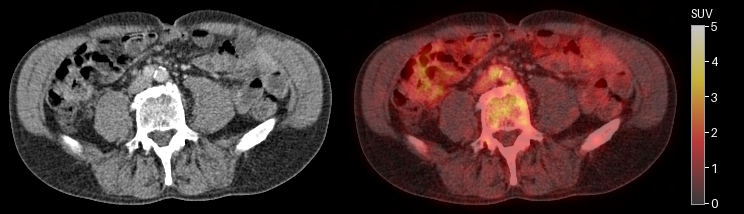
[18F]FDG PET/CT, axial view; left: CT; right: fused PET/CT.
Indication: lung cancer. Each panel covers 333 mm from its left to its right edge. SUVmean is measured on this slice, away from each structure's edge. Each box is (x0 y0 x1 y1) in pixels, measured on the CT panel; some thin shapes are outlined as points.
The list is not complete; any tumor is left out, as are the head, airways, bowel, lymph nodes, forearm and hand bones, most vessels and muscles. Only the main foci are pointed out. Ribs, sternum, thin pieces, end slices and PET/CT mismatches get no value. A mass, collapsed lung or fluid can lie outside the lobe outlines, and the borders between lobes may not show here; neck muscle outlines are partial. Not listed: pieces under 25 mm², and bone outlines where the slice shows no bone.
Lower abdomen, at the iliac crests.
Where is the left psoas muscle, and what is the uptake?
At (187 78 231 129); mean SUV 0.7.
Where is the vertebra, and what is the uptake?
Outline 153,88 172,89 179,95 183,121 197,135 195,140 184,138 183,145 172,150 169,185 163,161 151,145 144,148 140,140 132,151 126,145 138,131 136,96; mean SUV 2.4.
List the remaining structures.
Left iliac bone: (235 118 276 151); mean SUV 1.5
Left common iliac artery: (155 67 168 81)
Right psoas muscle: (95 92 131 140); mean SUV 0.7
Right common iliac artery: (143 66 155 75)
Right iliac bone: (61 135 82 154)
IVC: (130 75 151 92); mean SUV 2.0
Right paraspinal muscles: (95 155 162 195); mean SUV 0.8
Left paraspinal muscles: (175 146 234 192); mean SUV 0.8